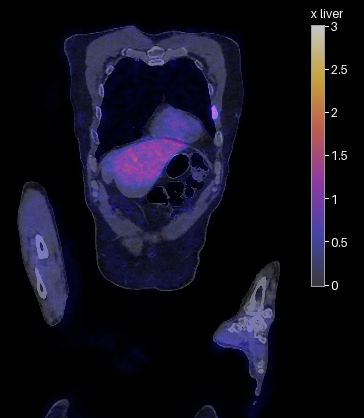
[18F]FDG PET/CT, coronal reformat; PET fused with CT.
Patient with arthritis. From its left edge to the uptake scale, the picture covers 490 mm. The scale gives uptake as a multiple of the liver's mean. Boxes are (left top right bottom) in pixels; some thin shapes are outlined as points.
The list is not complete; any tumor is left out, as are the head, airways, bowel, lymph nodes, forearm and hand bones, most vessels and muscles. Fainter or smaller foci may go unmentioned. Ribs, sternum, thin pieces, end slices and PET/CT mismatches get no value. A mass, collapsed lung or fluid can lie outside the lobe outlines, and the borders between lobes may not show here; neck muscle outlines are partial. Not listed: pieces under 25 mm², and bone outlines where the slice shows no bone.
The plane lies in the front part of the trunk.
| Structure | Location | Uptake |
|---|---|---|
| liver | (99 138 185 197) | mean uptake on this slice 0.9 times the whole liver's mean |
| lower lobe of the right lung | (95 149 103 158) | - |
| middle lobe of the right lung | (97 100 158 149) | about 0.1 x liver |
| upper lobe of the left lung | (164 58 215 135) | about 0.1 x liver |
| upper lobe of the right lung | (101 56 162 110) | about 0.1 x liver |
| stomach with its contents | (165 153 190 178) | about 0.1 x liver |
| right ventricle | (152 108 199 142) | about 0.6 x liver |
| sternum | (147 46 163 65) | - |
| right ribs | (122 49 125 53) and (106 65 113 73) and (100 84 103 95) and (95 106 100 117) and (91 130 97 138) | - |
| left ribs | (194 61 201 68) and (208 84 211 94) and (211 106 217 118) | - |